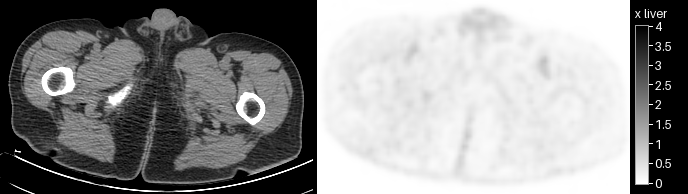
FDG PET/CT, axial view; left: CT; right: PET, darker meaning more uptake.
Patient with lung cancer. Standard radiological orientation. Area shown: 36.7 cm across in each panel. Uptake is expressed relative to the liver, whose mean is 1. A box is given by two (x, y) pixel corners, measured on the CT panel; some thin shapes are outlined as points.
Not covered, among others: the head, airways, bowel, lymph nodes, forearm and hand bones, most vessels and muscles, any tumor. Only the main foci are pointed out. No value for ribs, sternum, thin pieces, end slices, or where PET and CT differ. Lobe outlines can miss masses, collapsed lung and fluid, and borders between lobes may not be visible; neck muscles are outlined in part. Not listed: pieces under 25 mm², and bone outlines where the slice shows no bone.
Pelvic level.
Structures:
- Left gluteus maximus: (179, 135)-(252, 167); mean uptake 0.3 times the liver's
- Right gluteus maximus: (58, 110)-(112, 158); mean uptake 0.3 times the liver's
- Right ischium: (109, 86)-(130, 105)
- Left femur: (236, 92)-(264, 124); mean uptake 0.2 times the liver's
- Right femur: (41, 66)-(74, 95); mean uptake 0.3 times the liver's